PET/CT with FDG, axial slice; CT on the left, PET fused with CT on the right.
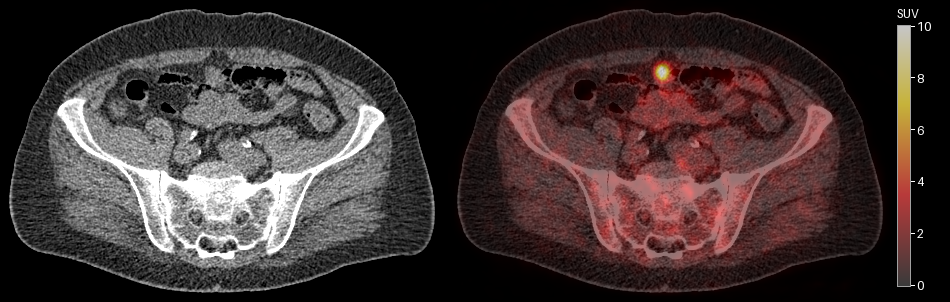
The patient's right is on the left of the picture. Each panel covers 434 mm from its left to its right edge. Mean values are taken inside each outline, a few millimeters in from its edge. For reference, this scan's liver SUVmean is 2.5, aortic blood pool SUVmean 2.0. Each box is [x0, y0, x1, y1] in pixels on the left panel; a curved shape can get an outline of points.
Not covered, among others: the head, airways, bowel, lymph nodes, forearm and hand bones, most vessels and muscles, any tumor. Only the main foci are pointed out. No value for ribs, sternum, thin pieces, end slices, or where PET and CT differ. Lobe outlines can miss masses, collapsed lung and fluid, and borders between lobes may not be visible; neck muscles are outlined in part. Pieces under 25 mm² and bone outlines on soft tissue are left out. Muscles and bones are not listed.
Pelvic level.
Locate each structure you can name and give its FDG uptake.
On this slice:
Left iliac artery: [241, 131, 264, 146]
Right iliac artery: [179, 128, 195, 141]
Left iliac vein: [219, 139, 266, 173]; SUVmean 1.8, below the liver
Right iliac vein: [173, 142, 192, 164]; SUVmean 1.5, below the liver
There is also increased uptake at [206, 63, 223, 81] (peak above SUV 10, the top of the scale), outside the named organs.